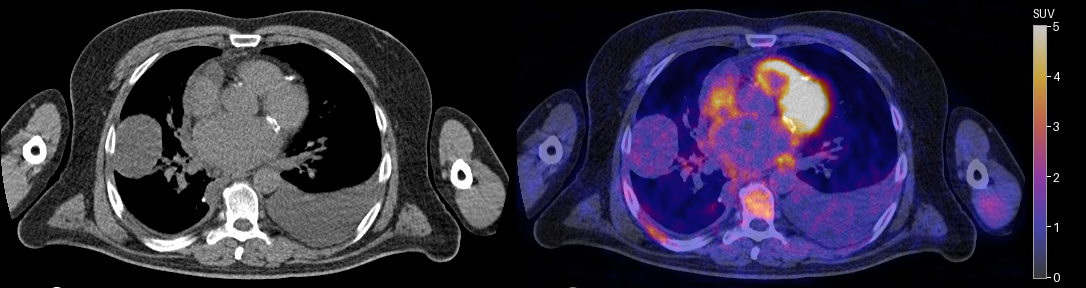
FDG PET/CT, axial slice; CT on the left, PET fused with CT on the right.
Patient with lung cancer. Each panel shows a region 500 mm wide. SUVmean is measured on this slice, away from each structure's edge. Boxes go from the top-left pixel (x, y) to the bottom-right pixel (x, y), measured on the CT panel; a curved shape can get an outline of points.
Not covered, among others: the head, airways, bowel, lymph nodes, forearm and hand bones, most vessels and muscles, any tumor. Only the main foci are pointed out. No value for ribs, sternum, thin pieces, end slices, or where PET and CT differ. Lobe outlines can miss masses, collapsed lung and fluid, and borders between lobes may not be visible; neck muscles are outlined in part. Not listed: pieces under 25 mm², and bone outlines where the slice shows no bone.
Thoracic level.
The left lower lobe is at (281, 114) to (379, 192), SUVmean 0.9. Right lower lobe (115, 146) to (210, 233): SUVmean 1.1. Right middle lobe (121, 54) to (210, 148): SUVmean 0.6. The left upper lobe is at (263, 45) to (374, 144), SUVmean 0.7. The right upper lobe is at (164, 46) to (217, 59). The myocardium is at (263, 83) to (308, 130), above SUV 5, the top of the scale. Left atrium (197, 116) to (276, 168): SUVmean 1.4. The right atrium is at (184, 71) to (219, 116), SUVmean 2.8. Right ventricle (237, 59) to (283, 95): SUVmean 3.8. Aorta (220, 86) to (250, 113) and (252, 168) to (280, 193): SUVmean 1.4. Left deep back muscles, (244, 240) to (288, 262), SUVmean 1.2. The right deep back muscles are at (194, 239) to (234, 261), SUVmean 1.0. Left humerus, (451, 159) to (471, 188), SUVmean 0.5. Right humerus (23, 136) to (46, 163): SUVmean 0.5. Sternum: (230, 34) to (260, 46). The vertebrae (parts of two levels) are at (206, 183) to (273, 244) and (235, 246) to (242, 258), SUVmean 2.8. Right ribs at (129, 55) to (156, 84) and (106, 128) to (114, 153) and (107, 183) to (122, 218) and (219, 213) to (223, 220) and (147, 237) to (194, 250). Left ribs at (328, 51) to (354, 73) and (375, 105) to (385, 131) and (378, 154) to (390, 181) and (352, 203) to (379, 242).
A focus of increased uptake lies in the chest, right of the midline, next to a right rib, at (131, 225) to (149, 241); peak SUV 3.6 in this picture.